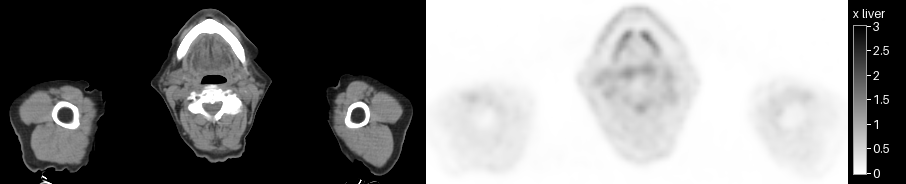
[18F]FDG PET/CT, transverse slice; left: CT; right: PET, darker meaning more uptake.
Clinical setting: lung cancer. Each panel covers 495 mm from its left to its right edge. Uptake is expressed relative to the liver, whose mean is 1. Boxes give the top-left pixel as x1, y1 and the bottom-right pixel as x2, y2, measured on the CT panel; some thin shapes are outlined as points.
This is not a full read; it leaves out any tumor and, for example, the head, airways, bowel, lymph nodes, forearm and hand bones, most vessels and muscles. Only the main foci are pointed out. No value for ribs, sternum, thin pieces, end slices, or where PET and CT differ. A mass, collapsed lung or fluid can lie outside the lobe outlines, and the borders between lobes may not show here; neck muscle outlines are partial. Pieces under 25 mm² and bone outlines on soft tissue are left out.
Level of the middle cervical spine.
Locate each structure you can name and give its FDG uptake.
The left humerus is at x1=345 y1=101 x2=369 y2=127, mean uptake 0.3 times the liver's. Right humerus, x1=52 y1=101 x2=78 y2=128, mean uptake 0.2 times the liver's. Cervical vertebrae (parts of two levels): x1=208 y1=85 x2=213 y2=88 and x1=188 y1=90 x2=240 y2=119.